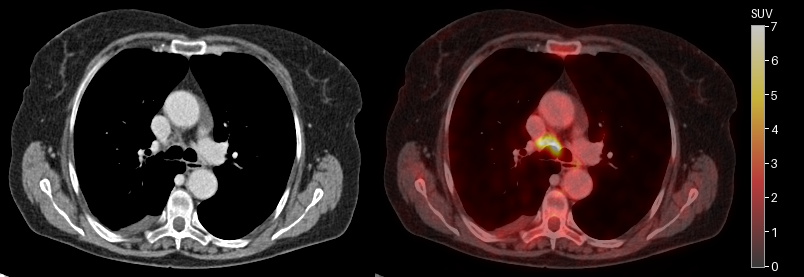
PET/CT with FDG, axial slice; CT on the left, PET fused with CT on the right.
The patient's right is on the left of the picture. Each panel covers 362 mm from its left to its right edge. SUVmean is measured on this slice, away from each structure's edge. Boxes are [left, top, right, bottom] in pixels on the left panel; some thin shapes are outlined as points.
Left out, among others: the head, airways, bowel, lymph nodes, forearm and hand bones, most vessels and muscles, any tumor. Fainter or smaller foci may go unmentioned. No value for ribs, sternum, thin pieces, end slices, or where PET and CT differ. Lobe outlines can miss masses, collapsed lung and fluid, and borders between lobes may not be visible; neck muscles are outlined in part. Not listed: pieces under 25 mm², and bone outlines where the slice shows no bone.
Chest.
Outlined structures:
- Left lower lobe: [198, 191, 262, 239]; SUVmean about 0.4
- Right lower lobe: outline 178,162 179,163 183,163 183,170 182,172 176,172 174,174 174,176 172,177 172,187 171,190 169,191 168,196 166,197 166,201 165,204 163,205 162,210 161,210 157,215 153,215 151,219 149,219 145,224 141,225 140,227 138,227 137,229 123,230 125,230 126,228 128,228 129,226 134,225 135,223 140,222 141,220 144,218 144,216 149,212 150,206 151,206 152,203 155,201 156,196 157,196 158,194 162,193 163,191 165,191 166,189 169,187 169,183 172,181 173,174 175,173 176,163
- Left upper lobe: [190, 54, 295, 219]; SUVmean about 0.4
- Right upper lobe: [75, 62, 178, 229]; SUVmean about 0.6
- Aorta: [164, 91, 198, 127] and [187, 168, 217, 199]; SUVmean about 1.9
- Pulmonary artery: [198, 129, 218, 159]
- Left deep back muscles: [183, 239, 208, 253]
- Right deep back muscles: [143, 237, 172, 252]; SUVmean about 1.3
- Left scapula: [273, 189, 322, 238]
- Right scapula: [40, 179, 83, 233]
- Sternum: [172, 40, 205, 54]
- Vertebrae (parts of two levels): [173, 191, 191, 202] and outline 169,202 179,209 188,209 191,205 189,225 208,239 206,244 191,236 164,235 149,241 150,233 167,224 and [175, 237, 180, 247]
- Right ribs: [70, 66, 97, 132] and [70, 165, 77, 193] and [160, 212, 165, 222] and [89, 217, 123, 241]
- Left ribs: [295, 114, 300, 159] and [275, 191, 288, 218] and [192, 213, 203, 230] and [205, 234, 246, 247]
There is a focus of increased uptake in the chest, near the midline (peak over SUV 7, where the scale ends), at [160, 135, 186, 156].